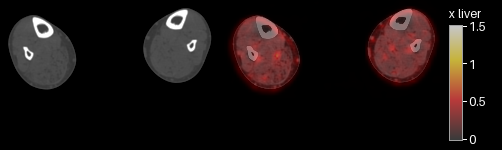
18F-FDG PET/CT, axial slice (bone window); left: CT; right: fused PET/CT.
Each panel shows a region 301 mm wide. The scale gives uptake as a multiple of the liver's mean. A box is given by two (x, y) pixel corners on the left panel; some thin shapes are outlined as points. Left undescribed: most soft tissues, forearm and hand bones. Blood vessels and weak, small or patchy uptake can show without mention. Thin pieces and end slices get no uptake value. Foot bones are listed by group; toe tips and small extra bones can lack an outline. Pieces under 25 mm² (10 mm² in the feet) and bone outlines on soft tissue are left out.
The slice passes through the lower legs.
Anatomy and uptake:
- Left fibula: (186, 39)-(196, 51)
- Right fibula: (23, 46)-(33, 60)
- Left tibia: (166, 9)-(187, 30); mean uptake 0.1 times the liver's
- Right tibia: (32, 16)-(53, 38); mean uptake 0.1 times the liver's